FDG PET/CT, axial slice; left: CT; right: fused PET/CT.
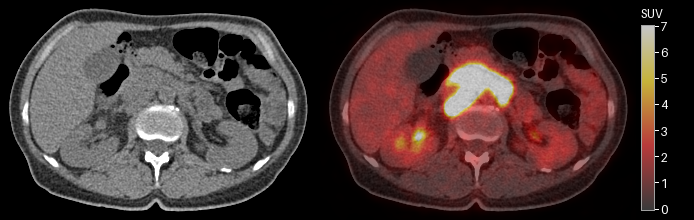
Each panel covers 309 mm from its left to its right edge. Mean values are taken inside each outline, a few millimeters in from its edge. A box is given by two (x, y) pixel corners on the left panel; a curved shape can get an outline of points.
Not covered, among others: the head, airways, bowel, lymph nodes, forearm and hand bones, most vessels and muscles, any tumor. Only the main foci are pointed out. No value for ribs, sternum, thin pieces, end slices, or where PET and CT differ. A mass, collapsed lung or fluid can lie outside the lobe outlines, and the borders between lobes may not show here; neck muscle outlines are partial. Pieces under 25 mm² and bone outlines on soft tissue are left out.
The slice passes through the abdomen.
On this slice:
Gallbladder: (84, 48)-(119, 81); SUVmean 0.4
Left kidney: (206, 121)-(257, 167); SUVmean 2.0
Right kidney: (60, 124)-(117, 166)
Liver: (30, 25)-(120, 153)
Pancreas: (149, 50)-(168, 63)
Aorta: (158, 85)-(176, 103)
Inferior vena cava: (121, 81)-(149, 112)
Left deep back muscles: (161, 162)-(223, 195); SUVmean 0.8
Right deep back muscles: (83, 162)-(151, 195); SUVmean 0.7
Left psoas: (181, 133)-(185, 146)
Right psoas: (129, 128)-(134, 144)
Vertebrae (parts of two levels): (150, 107)-(163, 109) and (140, 131)-(176, 140) and (146, 151)-(168, 180)
Right ribs: (23, 102)-(28, 121) and (44, 154)-(57, 166)
Left ribs: (287, 101)-(293, 115) and (254, 156)-(269, 169)
Increased uptake in or close to the right kidney lies at (92, 129)-(105, 145); peak above SUV 7, the top of the scale.
There is increased uptake at (124, 62)-(193, 117) (peak above SUV 7, the top of the scale).